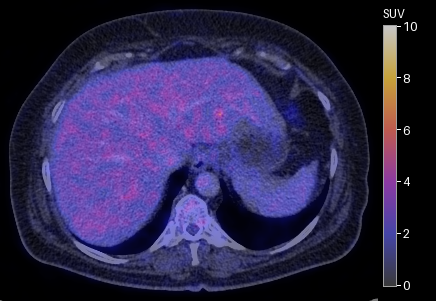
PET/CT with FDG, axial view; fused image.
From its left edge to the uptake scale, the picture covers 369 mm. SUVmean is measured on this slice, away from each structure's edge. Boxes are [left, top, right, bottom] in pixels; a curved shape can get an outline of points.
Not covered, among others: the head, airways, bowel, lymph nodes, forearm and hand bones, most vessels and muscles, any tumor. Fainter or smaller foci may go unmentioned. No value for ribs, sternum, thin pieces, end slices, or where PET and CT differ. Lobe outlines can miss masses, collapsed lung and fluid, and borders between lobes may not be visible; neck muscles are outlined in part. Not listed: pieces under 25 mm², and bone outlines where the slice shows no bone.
Lower chest and upper abdomen.
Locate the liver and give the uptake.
At [51, 57, 278, 244]; SUVmean about 2.7.
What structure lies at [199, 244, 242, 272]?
Left deep back muscles, SUVmean about 0.9.
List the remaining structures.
Right ribs: [95, 62, 102, 69] and [52, 102, 62, 121] and [43, 161, 50, 193] and [149, 221, 173, 250] and outline 75,242 111,258 127,261 124,263 109,263 108,261 98,260 80,249
Inferior vena cava: [155, 148, 181, 169]; SUVmean about 2.6
Left lower lobe: outline 222,182 234,204 265,217 287,217 299,213 319,198 326,184 327,190 318,212 296,235 281,243 252,249 235,241 220,223 217,211 225,198; SUVmean about 0.4
Spleen: [234, 162, 316, 215]; SUVmean about 2.0
Stomach: [215, 114, 287, 176]; SUVmean about 1.3
Aorta: [195, 171, 219, 196]; SUVmean about 2.0
Right deep back muscles: [146, 244, 190, 273]; SUVmean about 1.1
Right lower lobe: outline 183,168 184,181 171,199 164,227 150,246 131,253 100,250 118,247 135,234 147,230 162,212 171,177
Left ribs: [319, 93, 330, 110] and [331, 150, 336, 176] and [271, 217, 316, 253] and [211, 220, 242, 247]
Vertebrae (parts of two levels): [166, 195, 220, 246] and [190, 242, 197, 261]; SUVmean about 2.3